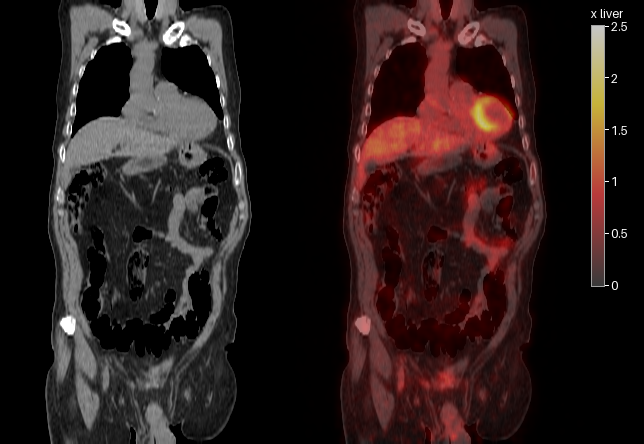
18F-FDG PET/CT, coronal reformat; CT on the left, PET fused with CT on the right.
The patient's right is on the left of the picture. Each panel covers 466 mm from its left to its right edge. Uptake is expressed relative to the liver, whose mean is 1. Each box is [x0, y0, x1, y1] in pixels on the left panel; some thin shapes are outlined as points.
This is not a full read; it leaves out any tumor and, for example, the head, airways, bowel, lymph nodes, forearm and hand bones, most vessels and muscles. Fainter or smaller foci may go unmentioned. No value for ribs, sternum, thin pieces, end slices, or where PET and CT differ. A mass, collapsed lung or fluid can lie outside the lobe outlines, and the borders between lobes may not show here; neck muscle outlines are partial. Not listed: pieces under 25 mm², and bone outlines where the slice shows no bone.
The plane lies in the front part of the trunk.
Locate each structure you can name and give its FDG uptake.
Gallbladder: [69, 166, 77, 174]. The liver is at [64, 116, 178, 187], here 0.9 times the whole liver's mean. The right middle lobe is at [73, 88, 127, 130], mean uptake 0.2 times the liver's. Left upper lobe, [161, 47, 222, 118], mean uptake 0.2 times the liver's. Right upper lobe [78, 44, 131, 93]: mean uptake 0.2 times the liver's. Stomach, [178, 144, 206, 168] and [125, 156, 165, 174], mean uptake 0.5 times the liver's. Left thyroid lobe at [155, 0, 163, 18]. Right thyroid lobe: [136, 0, 146, 21]. The myocardium is at [174, 97, 217, 137], mean uptake 1.7 times the liver's. Right atrium [122, 97, 149, 127]: mean uptake 0.7 times the liver's. The left ventricle is at [187, 103, 212, 130], mean uptake 0.9 times the liver's. The right ventricle is at [147, 91, 195, 140], mean uptake 0.7 times the liver's. Aorta [130, 53, 160, 112]: mean uptake 0.6 times the liver's. The right external iliac or femoral artery is at [103, 369, 107, 387]. Pulmonary artery, [155, 81, 175, 96], mean uptake 0.6 times the liver's. Right iliopsoas, [77, 335, 96, 377], mean uptake 0.4 times the liver's. The right ilium is at [61, 316, 74, 334], mean uptake 0.6 times the liver's. The left clavicle is at [164, 22, 183, 43], mean uptake 0.4 times the liver's. Right clavicle: [113, 19, 129, 37]. Right ribs: [107, 38, 119, 43] and [91, 50, 95, 58] and [79, 66, 84, 74] and [73, 84, 77, 93] and [70, 103, 75, 115] and [67, 122, 71, 133] and [60, 147, 64, 162]. Left ribs: [180, 38, 194, 46] and [207, 56, 209, 65] and [216, 75, 219, 87] and [220, 97, 223, 105] and [224, 116, 227, 127] and [227, 138, 232, 149] and [235, 163, 240, 180].